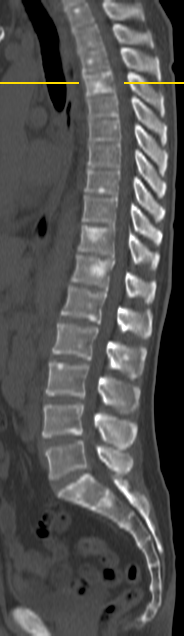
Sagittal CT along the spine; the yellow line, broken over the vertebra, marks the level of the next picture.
The line crosses the T5 vertebral body.
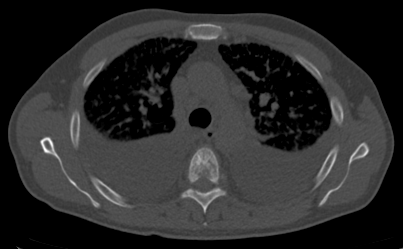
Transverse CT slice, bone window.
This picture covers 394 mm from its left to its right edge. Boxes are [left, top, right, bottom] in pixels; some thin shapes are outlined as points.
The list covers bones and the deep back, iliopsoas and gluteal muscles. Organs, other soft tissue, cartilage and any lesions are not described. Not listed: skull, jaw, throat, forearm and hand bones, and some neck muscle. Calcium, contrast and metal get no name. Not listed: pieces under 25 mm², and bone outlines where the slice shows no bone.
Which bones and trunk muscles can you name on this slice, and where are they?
T5: [189, 148, 218, 183] and [181, 188, 226, 210]. Left rib 3: [297, 56, 322, 82]. The left rib 4 is at [331, 97, 342, 125]. The left rib 5 is at outline 334,148 336,148 336,156 330,170 312,190 315,185 315,177 320,172 329,152. The right rib 3 is at [83, 62, 103, 87]. The right rib 4 is at [71, 111, 79, 148]. The right rib 5 is at outline 92,179 97,179 108,186 119,194 124,202 133,207 115,204 106,198 95,187. Sternum at [187, 23, 223, 40]. Left scapula: outline 363,142 368,146 368,152 350,164 342,184 322,204 319,204 326,193 341,182 346,174 351,154. The right scapula is at outline 46,136 52,140 66,173 99,204 98,207 70,182 59,161 53,155 44,152 40,140. The left paraspinal muscles are at [209, 200, 244, 222]. The right paraspinal muscles are at [166, 200, 200, 222].